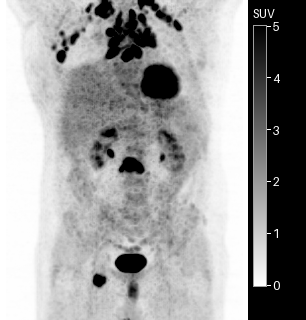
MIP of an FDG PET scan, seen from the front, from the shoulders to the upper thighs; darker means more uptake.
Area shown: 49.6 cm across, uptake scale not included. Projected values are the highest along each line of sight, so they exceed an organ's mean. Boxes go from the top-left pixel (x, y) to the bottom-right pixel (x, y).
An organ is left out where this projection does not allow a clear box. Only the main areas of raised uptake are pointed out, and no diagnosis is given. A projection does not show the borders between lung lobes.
The heart is at (99, 55) to (181, 104), peak above SUV 5, the top of the scale. The liver is at (55, 64) to (155, 164), projected value about SUV 2.4. Spleen (149, 92) to (200, 137): projected value about SUV 2.1. Right kidney (82, 115) to (121, 174): peak above SUV 5, the top of the scale. Left kidney, (143, 125) to (187, 177), peak above SUV 5, the top of the scale. Urinary bladder (113, 247) to (147, 273): peak above SUV 5, the top of the scale.
Increased uptake in the chest covers (103, 0) to (183, 61) (peak above SUV 5, the top of the scale). There is a focus of increased uptake over the spine (peak above SUV 5, the top of the scale), at (118, 157) to (144, 174). A focus of increased uptake lies over the right hip bone, at (92, 272) to (106, 287); peak above SUV 5, the top of the scale. Focal uptake in the chest, right of the midline, at (55, 49) to (66, 63): peak above SUV 5, the top of the scale. Focal uptake in the chest, right of the midline, at (67, 29) to (80, 45): peak above SUV 5, the top of the scale. A focus of increased uptake lies in the lower neck or upper chest, right of the midline, at (84, 2) to (93, 13); peak above SUV 5, the top of the scale.
Further increased uptake at (128, 284) to (136, 296) (peak SUV 4.9 in this picture) lies outside the named organs, though on this projection it may overlap them.